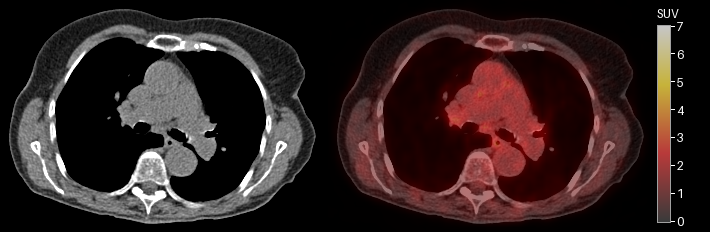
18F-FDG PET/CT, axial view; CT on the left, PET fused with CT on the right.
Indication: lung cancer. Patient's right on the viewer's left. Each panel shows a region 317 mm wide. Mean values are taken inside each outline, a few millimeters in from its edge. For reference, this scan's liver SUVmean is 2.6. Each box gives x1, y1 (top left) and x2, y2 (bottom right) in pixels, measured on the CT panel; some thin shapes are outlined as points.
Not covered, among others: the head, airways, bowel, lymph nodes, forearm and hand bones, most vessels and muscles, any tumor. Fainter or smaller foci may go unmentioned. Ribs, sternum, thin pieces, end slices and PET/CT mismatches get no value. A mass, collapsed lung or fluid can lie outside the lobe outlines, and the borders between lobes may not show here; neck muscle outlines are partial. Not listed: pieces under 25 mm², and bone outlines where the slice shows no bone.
Thoracic level.
Lower lobe of the left lung x1=171 y1=157 x2=239 y2=199: mean SUV 0.8, well below the liver. Lower lobe of the right lung x1=63 y1=131 x2=162 y2=190: mean SUV 0.6, well below the liver. Upper lobe of the left lung, x1=179 y1=51 x2=264 y2=181, mean SUV 0.5, well below the liver. The upper lobe of the right lung is at x1=56 y1=39 x2=162 y2=159, mean SUV 0.5, well below the liver. The aorta is at x1=145 y1=60 x2=178 y2=93 and x1=165 y1=147 x2=196 y2=176, mean SUV 1.9, below the liver. Pulmonary artery outline 185,82 195,88 199,129 213,143 207,155 200,153 189,141 178,116 171,115 158,121 128,118 129,111 142,110 173,93: mean SUV 1.9, below the liver. Left paraspinal muscles x1=154 y1=200 x2=181 y2=215: mean SUV 1.1. Right paraspinal muscles, x1=117 y1=196 x2=142 y2=212, mean SUV 0.9. The left scapula is at x1=243 y1=141 x2=285 y2=195. The right scapula is at x1=31 y1=141 x2=62 y2=193. Sternum at x1=149 y1=35 x2=186 y2=50. The vertebra is at x1=134 y1=153 x2=165 y2=184 and x1=133 y1=190 x2=165 y2=212, mean SUV 1.6. Right ribs at x1=64 y1=50 x2=85 y2=82 and x1=49 y1=99 x2=55 y2=116 and x1=51 y1=125 x2=55 y2=141 and x1=57 y1=154 x2=65 y2=176 and x1=111 y1=175 x2=135 y2=195. Left ribs: x1=253 y1=73 x2=265 y2=98 and x1=266 y1=116 x2=270 y2=133 and x1=260 y1=137 x2=265 y2=156 and x1=239 y1=171 x2=252 y2=192 and x1=165 y1=182 x2=180 y2=200 and x1=184 y1=202 x2=200 y2=206.